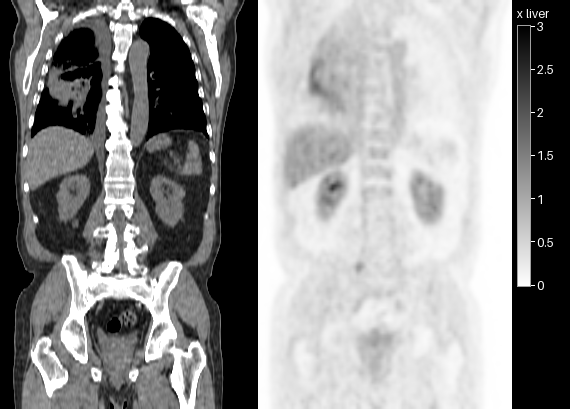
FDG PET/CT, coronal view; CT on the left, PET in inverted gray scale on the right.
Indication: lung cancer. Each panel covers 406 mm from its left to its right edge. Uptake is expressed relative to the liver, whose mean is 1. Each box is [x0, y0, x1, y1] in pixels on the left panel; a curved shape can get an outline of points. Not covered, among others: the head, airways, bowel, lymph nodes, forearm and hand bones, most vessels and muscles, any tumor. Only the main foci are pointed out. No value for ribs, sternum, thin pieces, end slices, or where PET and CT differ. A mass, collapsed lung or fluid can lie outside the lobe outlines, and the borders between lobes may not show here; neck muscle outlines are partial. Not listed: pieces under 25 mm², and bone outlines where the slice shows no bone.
The plane lies in the back part of the trunk.
| Structure | Location | Uptake |
|---|---|---|
| left kidney | [150, 175, 184, 227] | about 1.1 x liver |
| right kidney | [57, 175, 89, 221] | about 1.2 x liver |
| liver | [26, 128, 93, 189] | here 1.0 times the whole liver's mean |
| lower lobe of the left lung | [148, 59, 207, 136] | about 0.2 x liver |
| lower lobe of the right lung | outline 44,91 47,91 47,96 55,106 56,111 58,112 60,109 61,112 65,112 66,109 67,112 70,112 74,122 78,116 81,116 82,119 84,116 95,116 93,127 90,127 86,118 84,130 78,130 77,127 68,127 67,124 45,124 44,127 39,127 38,130 32,133 36,112 | about 0.4 x liver |
| upper lobe of the left lung | [140, 19, 194, 71] | about 0.2 x liver |
| upper lobe of the right lung | [75, 31, 80, 40] | - |
| spleen | [181, 140, 201, 174] | - |
| stomach with its contents | [147, 134, 170, 149] | about 0.5 x liver |
| aorta | [130, 41, 149, 146] | about 0.7 x liver |
| left paraspinal muscles | [133, 0, 144, 5] | - |
| right paraspinal muscles | [106, 0, 118, 5] | - |
| left gluteus medius | [176, 272, 207, 339] | about 0.4 x liver |
| right gluteus medius | [31, 262, 63, 339] | about 0.4 x liver |
| left gluteus minimus | outline 171,300 173,300 173,308 176,317 183,328 184,339 181,339 174,327 169,311 | - |
| right gluteus minimus | outline 66,300 69,300 69,308 63,324 57,336 50,336 53,328 59,321 | - |
| left psoas muscle | [136, 197, 153, 243] | about 0.3 x liver |
| right psoas muscle | [85, 197, 102, 236] | about 0.3 x liver |
| left iliac bone and acetabulum | [145, 262, 182, 361] | about 0.3 x liver |
| left ischiopubic ramus and ischium | [129, 368, 137, 380] | - |
| right iliac bone and acetabulum | [61, 256, 88, 364] | about 0.4 x liver |
| right ischiopubic ramus and ischium | [91, 368, 100, 380] | - |
| sacrum | [86, 272, 152, 305] | about 0.5 x liver |
| left clavicle | [182, 0, 195, 5] | - |
| left femur | [160, 337, 205, 408] | about 0.2 x liver |
| right femur | [31, 337, 67, 399] | about 0.2 x liver |
| left scapula | outline 191,3 194,3 195,6 205,3 215,12 216,18 213,19 211,33 214,34 216,41 216,55 221,78 219,96 216,96 217,81 206,46 203,28 192,18 188,18 187,15 187,6 190,6 | about 0.4 x liver |
| right scapula | outline 36,0 41,0 47,9 51,9 52,12 58,12 58,15 56,18 51,18 43,28 39,49 33,59 28,93 24,93 23,78 27,62 39,43 43,27 43,19 | about 0.4 x liver |
| vertebrae (parts of 14 levels) | [117, 0, 133, 8] and [104, 6, 120, 18] and [128, 6, 147, 18] and [114, 25, 131, 43] and [113, 41, 129, 55] and [115, 56, 125, 68] and [113, 112, 123, 127] and [111, 128, 128, 143] and [107, 147, 131, 161] and [105, 162, 133, 180] and [104, 184, 133, 202] and [105, 206, 115, 218] and [122, 206, 131, 218] and [94, 225, 116, 249] and [124, 225, 138, 239] and [105, 240, 118, 261] and [124, 240, 147, 258] and [92, 256, 113, 271] and [128, 259, 146, 274] and [116, 275, 124, 277] | about 0.6 x liver |
| right ribs | outline 97,6 103,6 104,11 97,11 96,15 86,15 85,18 80,18 79,21 74,21 73,24 73,19 75,19 76,16 80,16 81,12 88,12 89,9 96,9 and [110, 22, 114, 30] and [56, 34, 61, 43] and [46, 50, 50, 58] and [42, 66, 46, 74] and [38, 81, 42, 90] and [34, 97, 39, 105] and [29, 116, 33, 127] and [23, 144, 26, 155] and [24, 184, 27, 189] and [34, 215, 36, 221] | - |
| left ribs | outline 147,9 153,9 154,12 162,12 162,15 168,16 169,19 172,19 174,24 170,24 169,21 163,21 162,18 155,18 154,15 146,15 and [133, 25, 137, 30] and [183, 37, 189, 46] and [192, 53, 197, 61] and [196, 72, 200, 80] and [199, 87, 203, 96] and [203, 103, 208, 115] and [207, 125, 211, 136] and [210, 153, 214, 161] and [210, 184, 213, 193] | - |
On PET there is increased uptake at [72, 184, 79, 189], in or next to the right kidney (up to 2.3 x liver).
A focus of increased uptake lies in the chest, right of the midline, at [53, 66, 69, 96]; up to 1.8 x liver.